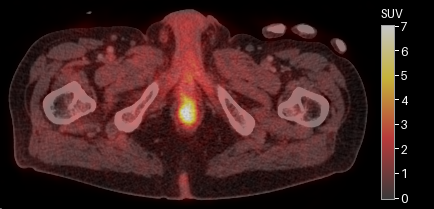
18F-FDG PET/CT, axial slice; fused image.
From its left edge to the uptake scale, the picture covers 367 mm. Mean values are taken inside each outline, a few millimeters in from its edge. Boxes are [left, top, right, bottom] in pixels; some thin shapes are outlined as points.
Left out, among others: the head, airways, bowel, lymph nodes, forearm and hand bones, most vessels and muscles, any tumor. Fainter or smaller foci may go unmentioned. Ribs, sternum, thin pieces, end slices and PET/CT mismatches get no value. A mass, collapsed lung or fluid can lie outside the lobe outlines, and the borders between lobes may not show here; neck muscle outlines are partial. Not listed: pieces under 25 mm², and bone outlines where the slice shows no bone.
The slice passes through the pelvis.
On this slice:
Left gluteus maximus: [210, 136, 331, 177]; SUVmean 0.7
Right gluteus maximus: [33, 130, 160, 175]; SUVmean 0.8
Left inferior pubic (ischiopubic) ramus and ischium: [216, 85, 254, 135]; SUVmean 1.2
Right inferior pubic (ischiopubic) ramus and ischium: [115, 82, 158, 130]; SUVmean 1.4
Left femur: [278, 87, 328, 127]; SUVmean 0.9
Right femur: [43, 81, 95, 124]; SUVmean 0.9
There is also increased uptake at [179, 97, 195, 124] (peak above SUV 7, the top of the scale), outside the named organs.